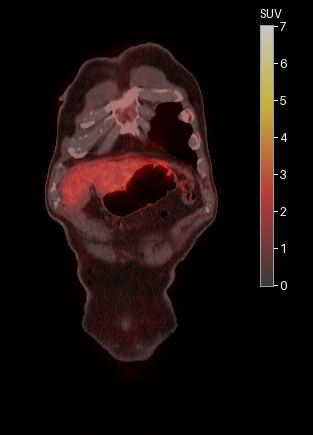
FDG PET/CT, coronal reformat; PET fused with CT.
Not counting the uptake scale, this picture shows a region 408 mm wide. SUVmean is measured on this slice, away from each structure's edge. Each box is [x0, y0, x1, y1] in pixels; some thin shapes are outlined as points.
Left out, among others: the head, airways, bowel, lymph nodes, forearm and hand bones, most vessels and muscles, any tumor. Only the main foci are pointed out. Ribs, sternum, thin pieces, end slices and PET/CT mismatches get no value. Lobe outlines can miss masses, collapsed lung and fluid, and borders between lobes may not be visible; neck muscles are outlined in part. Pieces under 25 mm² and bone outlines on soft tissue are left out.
The plane lies in the front part of the trunk.
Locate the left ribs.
At [180, 111, 192, 123] and [193, 133, 199, 149].
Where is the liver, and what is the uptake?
At [61, 159, 145, 211]; SUVmean 2.3.
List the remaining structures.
Stomach: [101, 163, 176, 215]; SUVmean 0.7
Left upper lobe: [151, 103, 195, 162]; SUVmean 0.3
Sternum: [111, 86, 138, 134]